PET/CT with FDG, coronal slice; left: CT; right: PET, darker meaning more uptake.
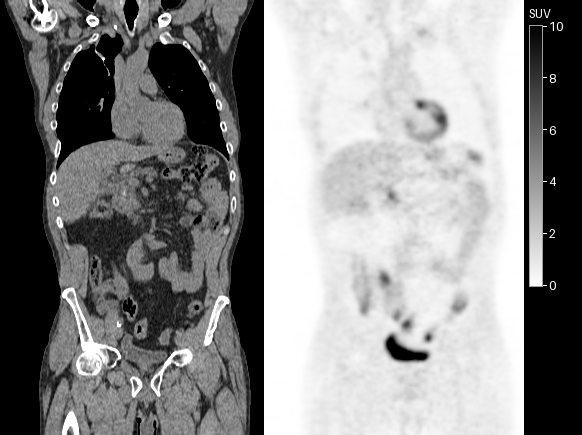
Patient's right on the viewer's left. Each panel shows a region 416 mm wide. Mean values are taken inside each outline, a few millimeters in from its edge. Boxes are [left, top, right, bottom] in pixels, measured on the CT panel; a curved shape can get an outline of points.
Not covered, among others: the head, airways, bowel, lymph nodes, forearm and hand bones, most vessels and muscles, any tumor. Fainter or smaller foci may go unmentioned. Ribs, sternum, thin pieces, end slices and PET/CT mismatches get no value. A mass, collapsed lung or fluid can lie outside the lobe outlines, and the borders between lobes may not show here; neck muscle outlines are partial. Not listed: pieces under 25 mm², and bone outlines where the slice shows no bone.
The plane lies in the middle of the trunk.
On this slice:
- Urinary bladder: [121, 337, 166, 365]; peak above SUV 10, the top of the scale
- Liver: [56, 141, 166, 222]; SUVmean 2.0
- Left lower lobe: [218, 148, 227, 156]
- Right lower lobe: outline 85,126 108,129 112,138 89,141 83,145 78,145 71,149 56,166 61,147 59,137 70,129; SUVmean 0.4
- Right middle lobe: [56, 92, 113, 136]; SUVmean 0.6
- Left upper lobe: [148, 43, 225, 149]; SUVmean 0.5
- Right upper lobe: [60, 36, 121, 95]; SUVmean 0.6
- Pancreas: outline 138,167 141,169 152,167 156,169 157,173 151,177 140,171 128,182 133,186 134,196 138,205 131,211 126,211 115,192 114,184; SUVmean 2.0 away from the focus
- Stomach: [158, 146, 184, 162]; SUVmean 2.5
- Left thyroid lobe: [135, 0, 147, 31]; SUVmean 0.9
- Right thyroid lobe: [114, 2, 124, 21]; SUVmean 1.4
- Myocardium: outline 154,101 172,101 180,107 185,122 184,134 180,140 173,143 152,143 145,140 142,134 142,122 145,130 155,139 172,139 178,134 179,130 178,112 171,106 159,106 157,108 151,104; SUVmean 3.5
- Right atrium: [110, 99, 140, 140]; SUVmean 1.3
- Left ventricle: [141, 105, 178, 138]; SUVmean 2.7
- Aorta: [123, 51, 147, 113]; SUVmean 1.4
- Left iliac artery: [176, 330, 181, 335]
- Right iliac artery: [117, 317, 122, 325]
- Left iliac or femoral vein: [174, 336, 182, 346]
- Right iliac vein: [115, 326, 122, 338]
- Portal and splenic vein: [129, 178, 138, 185] and [106, 165, 112, 171] and [146, 176, 152, 181]
- Pulmonary artery: [137, 73, 156, 93]; SUVmean 1.4
- Left gluteus medius: [222, 330, 232, 344]
- Right gluteus medius: [50, 313, 67, 359]; SUVmean 0.9
- Left gluteus minimus: [215, 313, 227, 350]; SUVmean 1.1
- Right gluteus minimus: [66, 306, 76, 348]; SUVmean 1.0
- Left iliopsoas: [181, 307, 211, 351] and [193, 366, 217, 395]; SUVmean 0.9
- Right iliopsoas: [80, 306, 114, 344] and [76, 382, 91, 400]; SUVmean 0.9
- Left hip bone: outline 181,349 188,349 191,352 189,363 185,365 169,363 163,367 159,384 159,396 157,396 150,385 153,375 164,366 164,362 172,352 180,351; SUVmean 1.1
- Left ilium: outline 220,294 227,296 228,301 220,309 210,342 205,346 204,339 211,320 212,309; SUVmean 1.1
- Right hip bone around the acetabulum: outline 68,287 72,287 74,291 76,301 92,340 95,343 114,347 119,352 119,361 113,366 104,365 103,360 99,359 95,353 82,350 73,307 62,295 62,292; SUVmean 1.1
- Right pubic bone: [131, 377, 141, 396]; SUVmean 1.3
- Left clavicle: [158, 13, 170, 25]; SUVmean 0.7
- Right clavicle: [87, 15, 97, 25]; SUVmean 0.5
- Right femur: [76, 351, 101, 376] and [62, 411, 78, 434]; SUVmean 0.7
- Right humerus: [29, 0, 56, 31]; SUVmean 0.9
- Right ribs: [89, 34, 97, 40] and [73, 45, 80, 51] and [64, 62, 69, 70] and [56, 84, 61, 93] and [52, 103, 56, 111] and [51, 122, 56, 128] and [54, 144, 59, 156] and [50, 172, 55, 183] and [52, 197, 57, 205] and [56, 216, 61, 226]
- Left ribs: [160, 34, 170, 42] and [183, 41, 189, 48] and [198, 60, 204, 70] and [209, 82, 214, 91] and [216, 99, 221, 110] and [220, 122, 225, 130] and [226, 142, 232, 153] and [230, 171, 234, 179] and [231, 197, 235, 211]
A focus of increased uptake lies in the pancreas, at [124, 191, 130, 200]; peak SUV 5.8 in this picture. There is a focus of increased uptake in the lower chest or upper abdomen, left of the midline (peak SUV 4.6 in this picture), at [207, 156, 213, 158].
Further areas of uptake in the abdomen or pelvis: [115, 272, 125, 286], [137, 319, 146, 329], [189, 304, 199, 310], [161, 332, 167, 340], [98, 304, 103, 312] and [130, 311, 134, 320]; highest among them: peak SUV 8.4 in this picture.